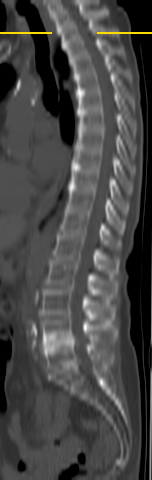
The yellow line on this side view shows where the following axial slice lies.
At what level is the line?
The line crosses the T2 vertebral body.
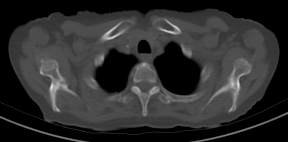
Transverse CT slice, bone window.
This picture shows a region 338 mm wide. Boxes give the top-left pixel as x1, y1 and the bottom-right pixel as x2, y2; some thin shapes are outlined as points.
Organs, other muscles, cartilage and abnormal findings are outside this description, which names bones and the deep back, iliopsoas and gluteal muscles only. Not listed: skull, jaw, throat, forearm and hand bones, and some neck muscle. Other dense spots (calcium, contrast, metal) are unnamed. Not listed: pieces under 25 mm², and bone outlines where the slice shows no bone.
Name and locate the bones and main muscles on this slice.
T2: x1=134 y1=64 x2=156 y2=82 and x1=132 y1=88 x2=155 y2=115. Part of T3 at x1=158 y1=93 x2=168 y2=102 and x1=122 y1=95 x2=130 y2=102 and x1=151 y1=87 x2=158 y2=91. Left rib 1: x1=181 y1=44 x2=190 y2=57. Left rib 2 at x1=201 y1=67 x2=210 y2=81. Left rib 3 at outline 159,84 174,95 190,96 197,93 200,93 200,95 189,101 171,100 159,87. Right rib 1: x1=95 y1=53 x2=103 y2=65. The right rib 2 is at x1=86 y1=78 x2=97 y2=88. The right rib 3 is at x1=109 y1=86 x2=131 y2=99. Left clavicle at x1=155 y1=19 x2=180 y2=34. The right clavicle is at x1=101 y1=22 x2=127 y2=41. Right humerus at x1=40 y1=58 x2=52 y2=64. Left scapula at outline 239,58 248,61 251,69 239,78 239,94 235,108 230,111 232,98 229,92 221,92 212,97 226,83 234,62. The right scapula is at outline 53,60 71,91 61,90 57,93 55,102 58,111 53,109 50,100 51,79 39,71 41,64. The left paraspinal muscles are at x1=149 y1=98 x2=167 y2=113. The right paraspinal muscles are at x1=121 y1=97 x2=140 y2=112.